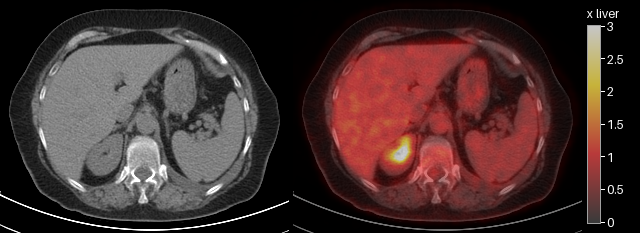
FDG PET/CT, transverse slice; CT on the left, PET fused with CT on the right.
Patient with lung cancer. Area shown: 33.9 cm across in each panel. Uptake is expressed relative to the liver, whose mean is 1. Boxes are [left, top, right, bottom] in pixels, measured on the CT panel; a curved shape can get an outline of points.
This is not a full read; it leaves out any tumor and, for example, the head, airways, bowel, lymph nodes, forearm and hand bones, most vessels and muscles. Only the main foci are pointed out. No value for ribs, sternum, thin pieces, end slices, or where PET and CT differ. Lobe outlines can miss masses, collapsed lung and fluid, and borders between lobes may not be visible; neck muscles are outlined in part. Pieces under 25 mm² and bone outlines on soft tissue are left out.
Abdomen.
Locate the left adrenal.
At [165, 121, 168, 135].
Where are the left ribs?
At [233, 77, 240, 86] and [244, 99, 248, 111] and [244, 136, 250, 152] and [160, 166, 167, 179] and [206, 184, 221, 194].
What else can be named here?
Right ribs: [40, 87, 44, 99] and [39, 129, 45, 147] and [116, 167, 128, 181] and [69, 179, 84, 191]
Aorta: [136, 113, 156, 133]; about 0.9 x liver
Right paraspinal muscles: [89, 186, 136, 206]; about 0.4 x liver
Stomach with its contents: [164, 58, 196, 114]; about 0.8 x liver
Spleen: [171, 92, 243, 180]; about 0.8 x liver
Right kidney: [87, 134, 122, 175]; about 1.8 x liver
IVC: [116, 104, 133, 121]; about 0.8 x liver
Left paraspinal muscles: [150, 187, 190, 208]; about 0.4 x liver
Vertebrae (parts of two levels): [124, 141, 161, 190] and [139, 189, 146, 202]; about 1.0 x liver
Liver: [42, 44, 182, 179]; mean uptake on this slice 1.0 times the whole liver's mean
Portal or splenic vein: [202, 113, 216, 129]
Right adrenal: [114, 122, 123, 130]
On PET there is increased uptake at [98, 139, 116, 161], in or next to the right kidney (peak above the display maximum of 3 x liver).